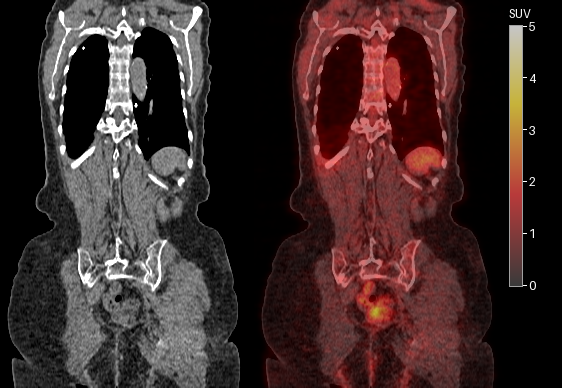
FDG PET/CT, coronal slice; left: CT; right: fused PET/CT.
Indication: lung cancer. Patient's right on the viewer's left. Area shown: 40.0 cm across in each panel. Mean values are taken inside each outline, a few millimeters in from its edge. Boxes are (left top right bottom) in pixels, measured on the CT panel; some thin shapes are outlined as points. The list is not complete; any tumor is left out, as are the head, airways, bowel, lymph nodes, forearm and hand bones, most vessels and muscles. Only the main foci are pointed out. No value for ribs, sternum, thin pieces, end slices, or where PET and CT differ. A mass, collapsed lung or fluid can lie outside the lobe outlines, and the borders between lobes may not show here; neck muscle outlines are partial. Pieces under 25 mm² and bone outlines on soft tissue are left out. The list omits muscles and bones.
The plane lies in the back part of the trunk.
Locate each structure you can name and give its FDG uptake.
Structures:
- Left lower lobe: (133 62 188 158); SUVmean about 0.7
- Right lower lobe: (63 54 108 156); SUVmean about 0.6
- Left upper lobe: (133 28 178 80); SUVmean about 0.6
- Right upper lobe: (70 36 107 65); SUVmean about 0.6
- Spleen: (151 146 183 175); SUVmean about 2.0
- Aorta: (130 56 146 102); SUVmean about 1.7